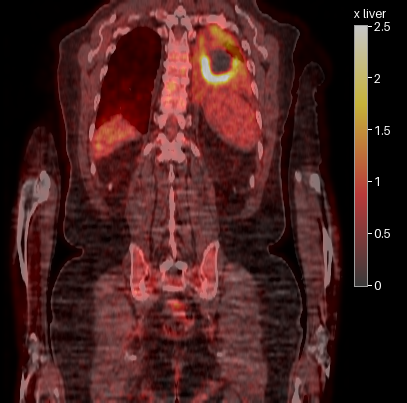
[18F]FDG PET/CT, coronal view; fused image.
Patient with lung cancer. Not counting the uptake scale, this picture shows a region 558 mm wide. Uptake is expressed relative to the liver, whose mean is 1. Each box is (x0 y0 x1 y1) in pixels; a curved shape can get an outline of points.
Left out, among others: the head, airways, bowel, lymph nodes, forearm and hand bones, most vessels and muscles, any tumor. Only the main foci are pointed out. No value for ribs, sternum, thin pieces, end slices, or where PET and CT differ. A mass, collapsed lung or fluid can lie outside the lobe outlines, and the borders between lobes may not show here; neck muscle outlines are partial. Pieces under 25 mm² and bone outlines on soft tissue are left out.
The plane lies in the back part of the trunk.
Liver (92 116 139 158): mean uptake on this slice 1.0 times the whole liver's mean. Lower lobe of the right lung (105 31 159 99) and (141 87 149 93) and (145 100 149 115) and (98 103 102 115) and (102 87 105 99) and (145 119 147 130): about 0.3 x liver. Spleen (201 87 256 152): about 0.8 x liver. The left paraspinal muscles are at (176 159 217 261) and (184 0 204 15), about 0.3 x liver. Right paraspinal muscles, (128 166 168 261) and (153 0 177 15), about 0.4 x liver. Left gluteus maximus (217 266 264 402): about 0.3 x liver. The right gluteus maximus is at (91 269 135 402), about 0.4 x liver. Left gluteus medius: (219 253 228 265). Right gluteus medius: (122 256 127 268). Left iliac bone (200 241 218 299): about 0.7 x liver. Left ischium at (217 350 226 358). Right iliac bone, (130 244 147 299), about 0.8 x liver. Right ischium: (127 353 135 358). Sacrum, (143 259 203 299), about 0.7 x liver. The left humerus is at (296 172 300 180). The right humerus is at (37 172 50 196), about 0.1 x liver. Left scapula at outline 236,6 240,12 245,12 245,15 248,16 251,24 256,28 255,43 257,47 264,47 267,53 266,58 263,58 260,50 254,46 254,28 251,27 243,15 239,15 239,12 236,11. The right scapula is at outline 111,16 114,16 111,24 105,24 102,28 102,40 98,52 95,52 91,61 89,61 89,53 91,50 95,50 96,47 99,46 99,31 101,25 103,22 109,22. Vertebrae (parts of 14 levels), (174 6 185 15) and (155 9 177 27) and (181 16 197 27) and (168 31 187 49) and (166 50 189 65) and (164 66 188 80) and (162 78 187 96) and (160 97 185 111) and (159 116 166 127) and (177 116 183 127) and (153 134 187 161) and (180 150 185 161) and (155 156 160 165) and (169 166 173 180) and (169 187 173 205) and (169 206 173 224) and (169 225 173 243) and (172 244 175 255), about 0.9 x liver. Right ribs at (128 16 138 21) and (158 25 167 36) and (114 28 129 36) and (106 44 114 55) and (100 66 106 80) and (95 94 99 108) and (154 112 157 124) and (89 125 93 140) and (144 144 151 152) and (91 162 94 174) and (109 184 110 190). Left ribs at outline 199,16 217,16 218,19 226,19 227,22 232,22 233,25 236,25 237,33 235,30 229,30 228,27 221,27 216,21 199,21 and (188 31 195 36) and (243 41 249 55) and (247 62 254 74) and (251 81 257 96) and (257 112 261 127) and (186 116 190 124) and (258 144 261 158) and (191 144 198 155) and (251 175 253 186).
An area of increased uptake lies in the chest, left of the midline, covering (199 50 240 83); peak above the display maximum of 2.5 x liver. A focus of increased uptake lies in the chest, left of the midline, at (212 25 233 49); up to 1.6 x liver.